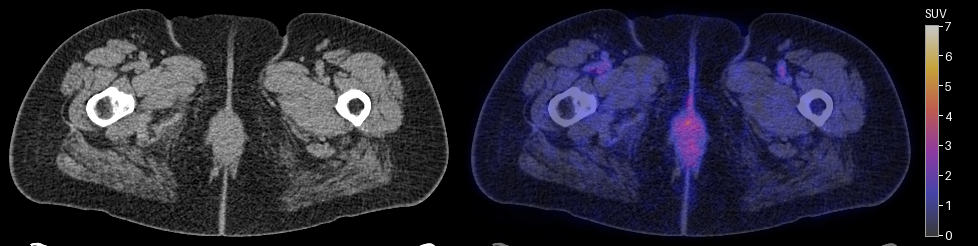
FDG PET/CT, axial slice; left: CT; right: fused PET/CT.
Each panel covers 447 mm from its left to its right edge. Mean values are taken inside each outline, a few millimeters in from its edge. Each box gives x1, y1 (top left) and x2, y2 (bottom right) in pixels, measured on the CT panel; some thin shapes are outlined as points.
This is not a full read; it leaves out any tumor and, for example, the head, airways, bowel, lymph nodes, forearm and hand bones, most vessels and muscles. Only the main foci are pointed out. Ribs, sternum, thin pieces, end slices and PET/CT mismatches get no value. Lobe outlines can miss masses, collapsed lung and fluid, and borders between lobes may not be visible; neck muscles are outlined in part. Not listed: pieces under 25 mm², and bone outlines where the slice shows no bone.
Upper thighs.
The left gluteus maximus is at x1=287 y1=144 x2=383 y2=205, SUVmean 0.6. Right gluteus maximus x1=65 y1=141 x2=174 y2=199: SUVmean 0.6. Left femur, x1=335 y1=89 x2=370 y2=126, SUVmean 1.0. Right femur x1=86 y1=87 x2=133 y2=126: SUVmean 0.8.